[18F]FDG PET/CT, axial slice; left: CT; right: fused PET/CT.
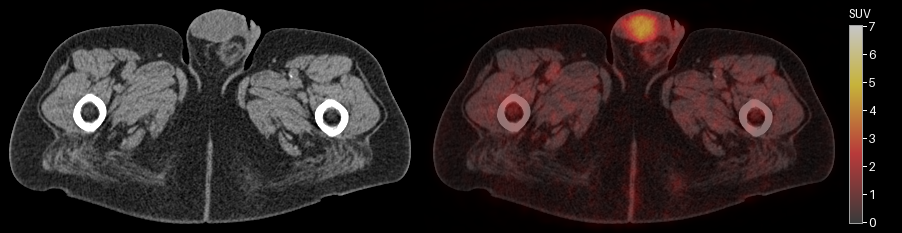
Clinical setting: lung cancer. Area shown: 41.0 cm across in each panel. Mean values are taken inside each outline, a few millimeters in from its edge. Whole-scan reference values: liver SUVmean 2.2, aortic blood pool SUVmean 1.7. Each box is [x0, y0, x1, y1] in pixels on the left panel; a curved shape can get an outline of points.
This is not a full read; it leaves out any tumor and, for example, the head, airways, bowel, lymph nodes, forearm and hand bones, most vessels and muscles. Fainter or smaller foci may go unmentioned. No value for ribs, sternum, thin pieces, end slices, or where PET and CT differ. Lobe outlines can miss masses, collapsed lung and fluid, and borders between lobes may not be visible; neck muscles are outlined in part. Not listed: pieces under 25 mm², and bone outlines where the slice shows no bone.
Level of the upper thighs, below the pelvic bones.
Anatomy and uptake:
- Left gluteus maximus: [297, 147, 359, 177]; SUVmean about 0.5
- Right gluteus maximus: [55, 147, 134, 175]; SUVmean about 0.4
- Left femur: [315, 99, 348, 136]; SUVmean about 0.9
- Right femur: [73, 94, 105, 131]; SUVmean about 1.1
Focal uptake in the region below the hip bones, near the midline, at [211, 20, 225, 35]: peak SUV 4.3 in this picture.